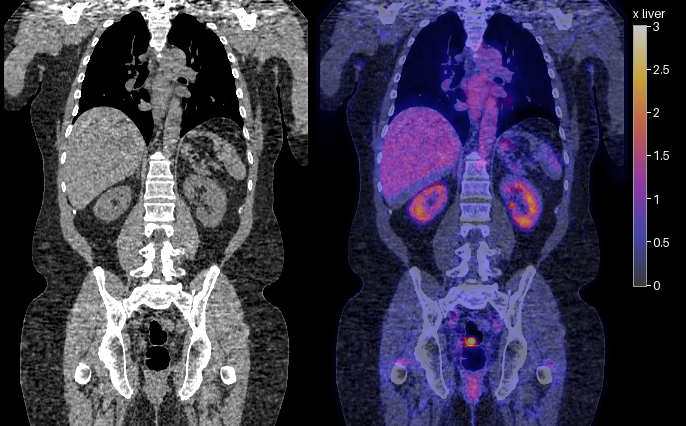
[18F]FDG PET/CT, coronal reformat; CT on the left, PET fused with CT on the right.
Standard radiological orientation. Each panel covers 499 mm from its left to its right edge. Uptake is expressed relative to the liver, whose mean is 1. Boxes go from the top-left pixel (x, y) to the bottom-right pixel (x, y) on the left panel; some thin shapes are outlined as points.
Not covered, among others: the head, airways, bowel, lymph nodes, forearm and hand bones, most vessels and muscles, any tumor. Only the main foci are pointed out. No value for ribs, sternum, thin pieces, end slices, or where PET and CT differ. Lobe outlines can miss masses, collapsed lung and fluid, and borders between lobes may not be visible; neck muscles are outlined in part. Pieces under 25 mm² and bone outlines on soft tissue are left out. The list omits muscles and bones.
The plane lies in the middle of the trunk.
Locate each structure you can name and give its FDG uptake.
Anatomy and uptake:
Right adrenal: (133, 168) to (139, 181)
Left kidney: (183, 176) to (225, 229); about 1.4 x liver
Right kidney: (93, 186) to (130, 222); about 1.4 x liver
Liver: (63, 108) to (145, 208); here 1.1 times the whole liver's mean
Lower lobe of the left lung: (180, 88) to (242, 137); about 0.3 x liver
Lower lobe of the right lung: outline (91, 85) (112, 85) (123, 88) (126, 92) (145, 92) (146, 101) (141, 99) (137, 105) (137, 110) (141, 113) (150, 113) (151, 116) (153, 128) (151, 129) (151, 137) (148, 144) (146, 144) (138, 127) (128, 118) (126, 113) (114, 107) (91, 107) (77, 116) (73, 122) (79, 110) (81, 88) (87, 88); about 0.4 x liver
Middle lobe of the right lung: (81, 82) to (123, 87)
Upper lobe of the left lung: (168, 16) to (234, 91); about 0.3 x liver
Upper lobe of the right lung: (83, 13) to (148, 81); about 0.3 x liver
Pancreas: (193, 167) to (210, 176)
Spleen: (207, 135) to (245, 181) and (189, 132) to (203, 137); about 0.6 x liver
Stomach with its contents: (182, 145) to (193, 156)
Left atrium: (155, 88) to (166, 103)
Aorta: (161, 101) to (181, 159) and (169, 50) to (185, 74); about 1.0 x liver
Portal or splenic vein: (208, 162) to (218, 169) and (200, 162) to (203, 167)
Pulmonary artery: (181, 67) to (195, 80)
On PET there is increased uptake at (205, 218) to (210, 222), (211, 196) to (215, 202) and (214, 208) to (216, 211), in or next to the left kidney (highest among them: up to 2.3 x liver). Increased uptake in or close to the right kidney lies at (101, 208) to (104, 211); up to 2.0 x liver.
Further areas of uptake in the abdomen or pelvis: (149, 337) to (159, 344); peak above the display maximum of 3 x liver.